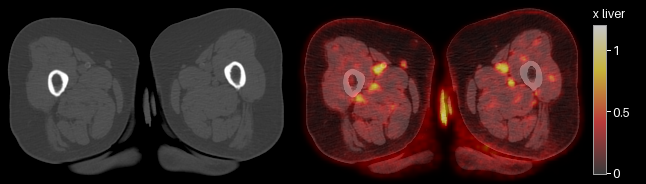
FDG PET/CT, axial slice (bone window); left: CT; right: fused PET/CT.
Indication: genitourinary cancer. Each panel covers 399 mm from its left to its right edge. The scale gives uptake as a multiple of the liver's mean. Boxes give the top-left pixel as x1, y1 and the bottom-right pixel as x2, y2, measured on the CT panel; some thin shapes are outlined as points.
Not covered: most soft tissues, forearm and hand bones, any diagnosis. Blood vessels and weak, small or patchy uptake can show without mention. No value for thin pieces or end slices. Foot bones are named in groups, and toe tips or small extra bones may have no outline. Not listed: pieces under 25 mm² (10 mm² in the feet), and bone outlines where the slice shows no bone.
Thigh level.
Structures:
Left femur: x1=224 y1=60 x2=245 y2=89; mean uptake 0.1 times the liver's
Right femur: x1=47 y1=69 x2=68 y2=96; mean uptake 0.2 times the liver's